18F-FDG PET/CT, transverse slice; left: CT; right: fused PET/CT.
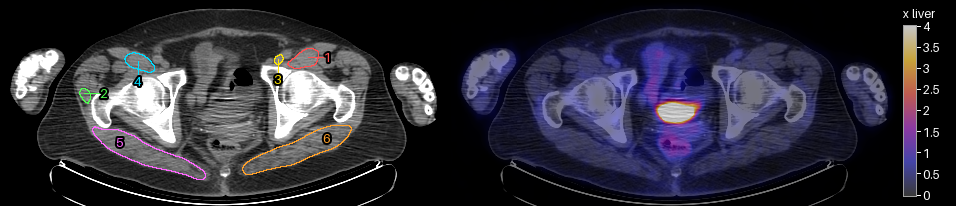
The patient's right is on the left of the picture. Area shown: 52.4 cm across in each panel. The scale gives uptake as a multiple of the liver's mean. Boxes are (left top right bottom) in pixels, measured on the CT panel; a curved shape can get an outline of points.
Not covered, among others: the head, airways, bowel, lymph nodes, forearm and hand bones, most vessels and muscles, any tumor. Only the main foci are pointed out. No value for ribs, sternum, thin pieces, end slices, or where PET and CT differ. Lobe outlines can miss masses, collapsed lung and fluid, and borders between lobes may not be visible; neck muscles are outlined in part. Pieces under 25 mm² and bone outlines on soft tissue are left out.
The slice passes through the pelvis.
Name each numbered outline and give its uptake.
1: left iliopsoas muscle, about 0.3 x liver
2: right gluteus medius
3: left external iliac or femoral vein
4: right iliopsoas muscle, about 0.3 x liver
5: right gluteus maximus, about 0.3 x liver
6: left gluteus maximus, about 0.3 x liver
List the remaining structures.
Left femoral artery: (282 50 291 58)
Right femoral artery: (153 56 161 63)
Right external iliac or femoral vein: (161 60 169 68)
Left pelvic bone around the acetabulum: outline 265,66 290,70 278,84 278,97 307,114 280,138 275,137 277,111 274,95 270,85 261,76; about 0.3 x liver
Right pelvic bone around the acetabulum: outline 176,71 183,72 184,83 178,88 173,101 171,128 174,141 168,142 143,120 158,113 170,96 169,90 157,77; about 0.5 x liver
Coccyx or lowest sacrum: (221 173 227 176)
Left femur: (283 70 355 122); about 0.1 x liver
Right femur: (91 77 164 127); about 0.3 x liver
Further areas of uptake in the abdomen or pelvis: (205 101 248 123); peak above the display maximum of 4 x liver.